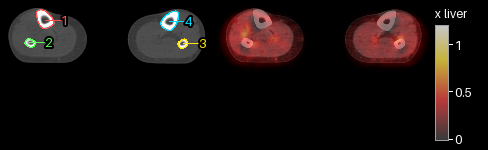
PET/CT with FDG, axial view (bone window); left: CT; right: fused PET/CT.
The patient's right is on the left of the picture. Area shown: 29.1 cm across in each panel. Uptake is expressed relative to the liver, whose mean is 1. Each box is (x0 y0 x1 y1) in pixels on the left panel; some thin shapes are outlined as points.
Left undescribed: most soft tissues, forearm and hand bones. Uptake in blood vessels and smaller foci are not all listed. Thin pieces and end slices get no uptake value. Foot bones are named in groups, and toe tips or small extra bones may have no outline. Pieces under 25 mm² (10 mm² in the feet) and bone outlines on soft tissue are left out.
Lower legs.
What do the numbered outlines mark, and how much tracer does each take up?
1: right tibia, about 0.2 x liver
2: right fibula
3: left fibula
4: left tibia, about 0.2 x liver